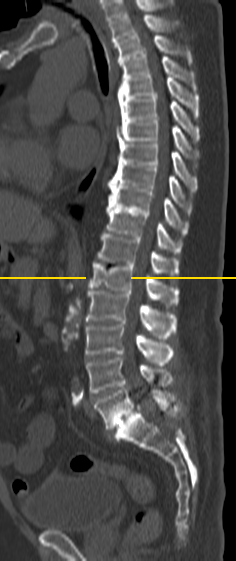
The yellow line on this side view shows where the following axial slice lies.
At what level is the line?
Level: L1.
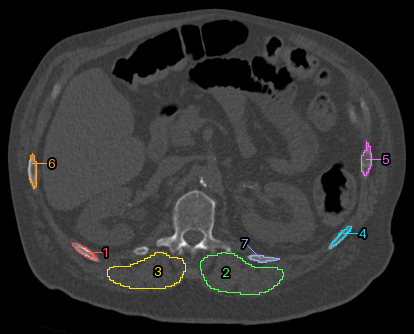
Axial CT, bone window.
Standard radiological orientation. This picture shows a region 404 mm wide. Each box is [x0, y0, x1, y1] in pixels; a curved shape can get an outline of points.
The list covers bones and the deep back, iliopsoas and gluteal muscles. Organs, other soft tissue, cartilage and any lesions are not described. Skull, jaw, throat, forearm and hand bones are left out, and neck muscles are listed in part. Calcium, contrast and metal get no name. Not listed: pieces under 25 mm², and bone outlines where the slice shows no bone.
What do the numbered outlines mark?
1: right 11th rib
2: left deep back muscles
3: right deep back muscles
4: left 11th rib
5: left 10th rib
6: right 10th rib
7: left 12th rib
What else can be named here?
L1 vertebra: [157, 190, 229, 252]
Right 12th rib: [133, 247, 146, 254]
Right psoas: [160, 220, 168, 229]